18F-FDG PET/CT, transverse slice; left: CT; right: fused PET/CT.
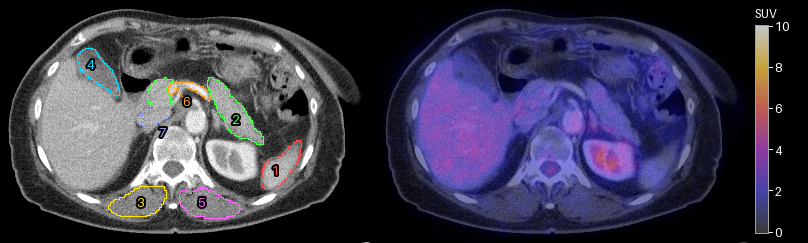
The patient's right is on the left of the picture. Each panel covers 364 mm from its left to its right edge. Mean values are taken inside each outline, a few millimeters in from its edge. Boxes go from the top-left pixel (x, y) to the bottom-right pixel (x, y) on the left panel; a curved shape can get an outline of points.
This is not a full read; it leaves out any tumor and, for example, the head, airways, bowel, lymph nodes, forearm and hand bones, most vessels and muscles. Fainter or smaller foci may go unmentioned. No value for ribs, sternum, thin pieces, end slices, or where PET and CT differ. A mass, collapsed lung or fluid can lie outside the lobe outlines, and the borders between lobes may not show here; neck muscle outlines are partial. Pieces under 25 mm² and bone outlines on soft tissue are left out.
Abdomen.
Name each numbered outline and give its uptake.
1: spleen, SUVmean 1.7, below the liver
2: pancreas, SUVmean 2.1, below the liver
3: right deep back muscles, SUVmean 1.0
4: gallbladder, SUVmean 1.6, below the liver
5: left deep back muscles, SUVmean 1.1
6: portal and splenic vein
7: inferior vena cava, SUVmean 2.3, below the liver
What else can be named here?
Left adrenal gland: (211, 111) to (226, 130)
Right adrenal gland: (136, 128) to (152, 138)
Left kidney: (205, 140) to (255, 179); SUVmean 3.8, above the liver
Liver: (42, 57) to (139, 190); SUVmean 3.0
Stomach: (124, 36) to (198, 76) and (219, 54) to (261, 84); SUVmean 0.9, well below the liver
Aorta: (185, 111) to (206, 133); SUVmean 2.9, similar to the liver
Vertebrae (parts of two levels): (148, 136) to (198, 187) and (170, 203) to (175, 209); SUVmean 1.9
Right ribs: (71, 34) to (84, 44) and (48, 63) to (56, 75) and (36, 100) to (39, 118) and (39, 148) to (50, 170) and (131, 165) to (149, 185) and (79, 194) to (99, 202)
Left ribs: (274, 43) to (280, 50) and (296, 66) to (303, 78) and (311, 100) to (316, 113) and (301, 146) to (312, 169) and (195, 164) to (213, 185) and (251, 194) to (273, 204)
Increased uptake in or close to the left kidney lies at (218, 146) to (241, 169); peak SUV 5.4 in this picture.